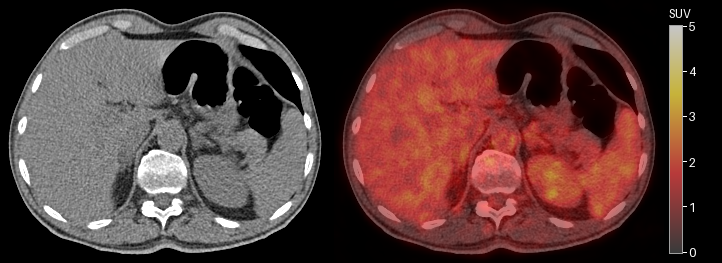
PET/CT with FDG, axial slice; CT on the left, PET fused with CT on the right.
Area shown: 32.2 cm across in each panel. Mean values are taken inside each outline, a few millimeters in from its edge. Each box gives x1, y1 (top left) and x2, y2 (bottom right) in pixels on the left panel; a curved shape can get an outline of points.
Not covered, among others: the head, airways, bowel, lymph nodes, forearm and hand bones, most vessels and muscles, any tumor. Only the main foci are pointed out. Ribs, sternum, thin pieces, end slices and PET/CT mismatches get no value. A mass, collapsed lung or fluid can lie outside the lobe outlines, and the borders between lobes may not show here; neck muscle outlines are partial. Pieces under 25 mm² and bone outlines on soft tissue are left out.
Abdomen.
| Structure | Location | Uptake |
|---|---|---|
| left adrenal | x1=191 y1=131 x2=209 y2=148 | - |
| right adrenal | x1=119 y1=152 x2=132 y2=170 | - |
| left kidney | x1=194 y1=154 x2=247 y2=207 | mean SUV 2.2 |
| liver | x1=25 y1=32 x2=179 y2=219 | mean SUV 1.9 |
| pancreas | x1=226 y1=129 x2=266 y2=158 | mean SUV 1.4 |
| spleen | x1=239 y1=109 x2=306 y2=215 | mean SUV 2.0 |
| stomach with its contents | x1=162 y1=39 x2=236 y2=128 | mean SUV 0.3 |
| aorta | x1=157 y1=122 x2=184 y2=150 | mean SUV 1.8 |
| IVC | x1=120 y1=125 x2=149 y2=153 | mean SUV 1.7 |
| portal or splenic vein | x1=214 y1=136 x2=233 y2=144 and x1=108 y1=108 x2=116 y2=115 | - |
| left paraspinal muscles | x1=170 y1=214 x2=224 y2=239 | mean SUV 0.9 |
| right paraspinal muscles | x1=102 y1=214 x2=158 y2=238 | mean SUV 0.8 |
| vertebrae (parts of two levels) | x1=139 y1=149 x2=185 y2=176 and x1=157 y1=189 x2=178 y2=191 and x1=173 y1=199 x2=181 y2=204 and x1=142 y1=200 x2=152 y2=208 and x1=143 y1=205 x2=181 y2=227 | mean SUV 1.8 |
| right ribs | x1=33 y1=74 x2=41 y2=90 and x1=19 y1=117 x2=25 y2=131 and x1=19 y1=159 x2=28 y2=182 and x1=43 y1=205 x2=65 y2=221 and x1=88 y1=220 x2=110 y2=228 | - |
| left ribs | x1=293 y1=72 x2=301 y2=88 and x1=305 y1=112 x2=310 y2=127 and x1=305 y1=152 x2=312 y2=175 and x1=271 y1=202 x2=290 y2=218 and x1=216 y1=218 x2=238 y2=227 | - |